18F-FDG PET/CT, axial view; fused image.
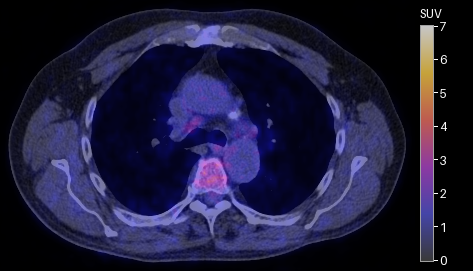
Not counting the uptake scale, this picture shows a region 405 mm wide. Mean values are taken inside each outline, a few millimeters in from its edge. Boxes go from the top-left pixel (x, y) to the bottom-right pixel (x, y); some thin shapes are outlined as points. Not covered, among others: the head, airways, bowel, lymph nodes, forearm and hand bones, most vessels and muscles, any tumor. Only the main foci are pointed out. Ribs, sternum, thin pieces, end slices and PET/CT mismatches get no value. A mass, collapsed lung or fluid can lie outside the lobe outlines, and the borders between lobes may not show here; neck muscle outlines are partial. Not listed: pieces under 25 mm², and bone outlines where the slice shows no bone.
The slice passes through the chest.
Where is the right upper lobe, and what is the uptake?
At (91, 46) to (201, 196); SUVmean 0.4.
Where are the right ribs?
At (85, 97) to (95, 127) and (82, 137) to (90, 162) and (91, 174) to (104, 196) and outline (190, 187) (194, 195) (192, 200) (169, 224) (131, 225) (114, 211) (121, 209) (152, 217) (185, 199).
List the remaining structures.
Left scapula: outline (356, 156) (362, 156) (366, 160) (353, 174) (346, 193) (337, 203) (322, 212) (309, 227) (305, 227) (318, 210) (331, 205) (343, 193) (350, 179) (352, 160)
Aorta: (185, 75) to (229, 113) and (225, 140) to (259, 182); SUVmean 1.4
Sternum: (188, 26) to (231, 46)
Right scapula: outline (61, 159) (68, 164) (70, 188) (73, 194) (116, 234) (107, 235) (100, 220) (71, 196) (67, 188) (65, 172) (52, 164) (53, 160)
Left lower lobe: (240, 157) to (320, 214); SUVmean 0.6
Right lower lobe: outline (193, 155) (198, 157) (187, 172) (183, 190) (166, 210) (155, 214) (139, 213) (117, 197) (159, 180); SUVmean 0.6
Vertebrae (parts of two levels): (193, 158) to (227, 193) and outline (225, 201) (230, 205) (216, 215) (212, 223) (212, 231) (205, 215) (190, 207) (192, 203) (197, 208) (204, 206) (205, 209) (216, 209) (217, 206) (223, 205) and (193, 201) to (204, 207) and (216, 201) to (224, 205) and (176, 215) to (186, 222); SUVmean 2.6
Right deep back muscles: (173, 215) to (206, 237); SUVmean 0.8
Left ribs: (262, 44) to (278, 54) and (327, 95) to (338, 117) and (336, 131) to (344, 154) and (317, 171) to (332, 197) and outline (231, 191) (236, 201) (260, 214) (296, 214) (298, 217) (290, 224) (250, 222) (231, 201)
Left deep back muscles: (216, 214) to (250, 237); SUVmean 0.7
Left upper lobe: (219, 49) to (335, 179); SUVmean 0.4